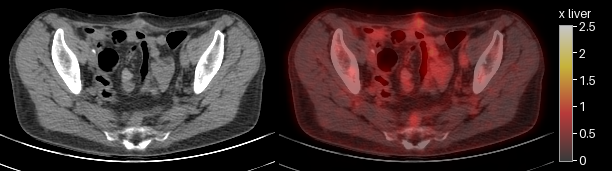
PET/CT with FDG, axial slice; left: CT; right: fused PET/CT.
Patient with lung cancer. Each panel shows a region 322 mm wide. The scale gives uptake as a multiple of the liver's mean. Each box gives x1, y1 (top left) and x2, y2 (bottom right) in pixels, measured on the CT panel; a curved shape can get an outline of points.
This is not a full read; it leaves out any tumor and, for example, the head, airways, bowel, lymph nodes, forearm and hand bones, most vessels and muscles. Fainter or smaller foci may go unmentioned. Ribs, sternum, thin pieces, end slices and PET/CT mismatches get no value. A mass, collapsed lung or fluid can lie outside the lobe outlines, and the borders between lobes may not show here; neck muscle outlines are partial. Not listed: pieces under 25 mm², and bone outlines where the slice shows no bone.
The slice passes through the pelvis.
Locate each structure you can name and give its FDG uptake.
On this slice:
Left external iliac artery: x1=180 y1=50 x2=185 y2=57
Right external iliac artery: x1=91 y1=48 x2=95 y2=53
Left external iliac vein: x1=180 y1=56 x2=187 y2=67
Right external iliac vein: x1=88 y1=54 x2=96 y2=65
Left gluteus maximus: outline 237,88 242,89 242,96 229,119 189,137 171,139 175,130; mean uptake 0.2 times the liver's
Right gluteus maximus: outline 29,87 94,126 103,134 105,141 94,141 43,124 29,97; mean uptake 0.3 times the liver's
Left gluteus medius: outline 239,32 245,33 255,46 255,69 238,87 205,103 204,98 209,91 242,56 242,48 237,41; mean uptake 0.3 times the liver's
Right gluteus medius: outline 29,32 34,35 37,63 68,98 68,104 38,91 23,79 18,66 18,51 20,43; mean uptake 0.3 times the liver's
Left gluteus minimus: outline 231,31 236,33 237,57 231,67 216,82 211,83 225,59 227,37; mean uptake 0.2 times the liver's
Right gluteus minimus: outline 42,28 47,33 49,58 63,85 47,71 38,57 36,39; mean uptake 0.3 times the liver's
Left iliopsoas: outline 217,21 223,25 214,32 199,57 191,60 185,51 187,43 202,35; mean uptake 0.3 times the liver's
Right iliopsoas: outline 58,20 65,22 86,44 87,55 83,60 77,59 62,30 53,24; mean uptake 0.3 times the liver's
Left ilium: x1=194 y1=31 x2=223 y2=92; mean uptake 0.4 times the liver's
Right ilium: x1=51 y1=29 x2=80 y2=93; mean uptake 0.6 times the liver's
Sacrum: x1=105 y1=127 x2=168 y2=148; mean uptake 0.5 times the liver's